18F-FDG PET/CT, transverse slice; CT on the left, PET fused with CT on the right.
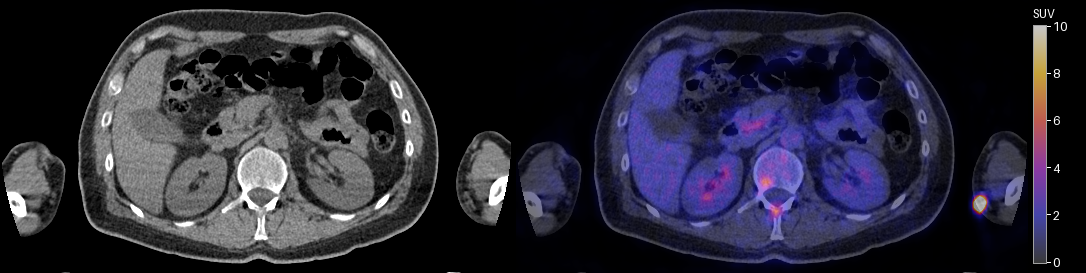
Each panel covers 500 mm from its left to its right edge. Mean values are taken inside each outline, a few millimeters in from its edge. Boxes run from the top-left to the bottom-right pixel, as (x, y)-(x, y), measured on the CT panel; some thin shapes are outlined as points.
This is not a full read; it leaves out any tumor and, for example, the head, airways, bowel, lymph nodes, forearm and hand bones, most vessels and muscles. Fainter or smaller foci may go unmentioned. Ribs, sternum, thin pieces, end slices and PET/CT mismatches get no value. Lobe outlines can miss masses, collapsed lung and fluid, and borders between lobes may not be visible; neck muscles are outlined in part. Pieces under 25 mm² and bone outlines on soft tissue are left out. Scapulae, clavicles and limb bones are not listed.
The slice passes through the abdomen.
[{"structure": "gallbladder", "location": "(131, 109)-(182, 141)", "uptake": "SUVmean about 0.8"}, {"structure": "left kidney", "location": "(309, 150)-(373, 208)", "uptake": "SUVmean about 2.0"}, {"structure": "right kidney", "location": "(166, 155)-(227, 215)", "uptake": "SUVmean about 2.4"}, {"structure": "liver", "location": "(112, 48)-(176, 212) and (174, 42)-(196, 57)", "uptake": "SUVmean about 2.0"}, {"structure": "pancreas", "location": "(220, 96)-(268, 129)", "uptake": "SUVmean about 1.9"}, {"structure": "aorta", "location": "(264, 127)-(287, 148)", "uptake": "SUVmean about 2.3"}, {"structure": "inferior vena cava", "location": "(223, 130)-(247, 146)", "uptake": "SUVmean about 1.9"}, {"structure": "left deep back muscles", "location": "(268, 209)-(331, 246)", "uptake": "SUVmean about 0.8"}, {"structure": "right deep back muscles", "location": "(192, 210)-(254, 245)", "uptake": "SUVmean about 0.9"}, {"structure": "left psoas", "location": "(289, 173)-(296, 194)"}, {"structure": "right psoas", "location": "(229, 179)-(236, 192)"}, {"structure": "vertebra", "location": "outline (257, 147) (276, 153) (287, 167) (287, 178) (279, 191) (255, 186) (245, 193) (258, 207) (276, 198) (273, 208) (263, 216) (263, 231) (267, 238) (255, 238) (257, 212) (249, 208) (243, 198) (223, 211) (243, 195) (237, 178) (238, 164) (246, 153)", "uptake": "SUVmean about 2.8"}, {"structure": "right ribs", "location": "(111, 82)-(119, 92) and (103, 112)-(111, 124) and (106, 153)-(111, 169) and (131, 204)-(142, 215) and (175, 222)-(191, 225)"}, {"structure": "left ribs", "location": "(391, 81)-(400, 97) and (403, 110)-(410, 121) and (406, 141)-(413, 154) and (375, 195)-(388, 208) and (331, 215)-(354, 218)"}]
On PET there is increased uptake at (187, 193)-(194, 200) and (208, 169)-(211, 177), in or next to the right kidney (highest among them: peak SUV 4.8 in this picture).
There is a focus of increased uptake at the level of the abdomen, 20 cm left of the midline (peak over SUV 10, where the scale ends), at (456, 195)-(471, 214).